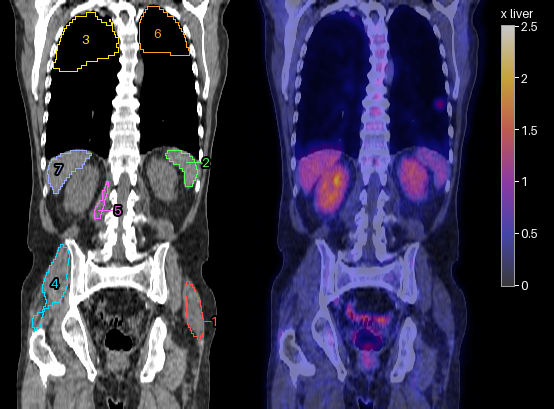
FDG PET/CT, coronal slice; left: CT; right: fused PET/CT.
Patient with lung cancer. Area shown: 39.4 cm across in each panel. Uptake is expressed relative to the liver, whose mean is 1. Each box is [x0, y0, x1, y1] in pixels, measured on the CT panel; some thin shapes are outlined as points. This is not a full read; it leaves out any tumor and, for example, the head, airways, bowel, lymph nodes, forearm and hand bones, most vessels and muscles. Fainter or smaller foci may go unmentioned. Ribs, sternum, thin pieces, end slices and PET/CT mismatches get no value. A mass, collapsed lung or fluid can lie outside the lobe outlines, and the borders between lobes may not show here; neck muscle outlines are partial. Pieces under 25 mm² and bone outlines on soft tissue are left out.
The plane lies in the back part of the trunk.
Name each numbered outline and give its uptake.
1: left gluteus maximus, mean uptake 0.3 times the liver's
2: spleen, mean uptake 0.8 times the liver's
3: right upper lobe, mean uptake 0.2 times the liver's
4: right gluteus medius, mean uptake 0.3 times the liver's
5: right psoas
6: left upper lobe, mean uptake 0.2 times the liver's
7: liver, mean uptake on this slice 1.1 times the whole liver's mean
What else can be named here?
Left kidney: [147, 159, 176, 199]; mean uptake 1.1 times the liver's
Right kidney: [64, 165, 98, 214]; mean uptake 1.3 times the liver's
Left lower lobe: [139, 50, 198, 158]; mean uptake 0.2 times the liver's
Right lower lobe: [45, 53, 119, 158]; mean uptake 0.3 times the liver's
Right middle lobe: [62, 72, 71, 77] and [52, 78, 58, 83]
Aorta: [135, 62, 145, 80]
Left deep back muscles: [129, 0, 139, 5]
Right deep back muscles: [111, 0, 116, 2]
Right gluteus maximus: [31, 303, 38, 314]
Left gluteus medius: [166, 250, 181, 311]; mean uptake 0.3 times the liver's
Right gluteus minimus: [51, 322, 58, 330]
Left hip bone: [141, 318, 166, 383]; mean uptake 0.4 times the liver's
Left ilium: [150, 244, 168, 302]; mean uptake 0.4 times the liver's
Right ilium, acetabulum and ischium: outline 65,240 74,240 77,249 84,256 82,289 85,296 76,303 76,308 85,334 88,358 96,372 93,380 89,380 85,365 61,333 62,322 70,308 71,256; mean uptake 0.5 times the liver's
Sacrum: [84, 259, 153, 296]; mean uptake 0.5 times the liver's
Right femur: [29, 331, 63, 386]; mean uptake 0.2 times the liver's
Right humerus: [34, 0, 40, 2]
Left scapula: outline 182,0 186,0 190,6 199,6 204,0 208,0 203,16 203,52 208,75 208,93 205,99 203,94 206,72 202,55 201,22 198,21 196,15 193,15 192,11 187,11; mean uptake 0.3 times the liver's
Right scapula: outline 41,0 66,0 66,2 62,2 52,12 47,22 39,62 36,96 34,96 31,75 34,68 36,52 34,43 35,28 38,21 35,3 40,3; mean uptake 0.4 times the liver's
Vertebrae (parts of 17 levels): [119, 0, 125, 2] and [101, 0, 134, 11] and [117, 12, 135, 33] and [120, 31, 137, 49] and [122, 47, 137, 61] and [120, 59, 134, 74] and [119, 75, 134, 90] and [119, 91, 135, 102] and [114, 106, 137, 118] and [112, 119, 137, 133] and [111, 134, 137, 152] and [109, 150, 139, 171] and [113, 172, 119, 183] and [130, 172, 135, 183] and [109, 190, 115, 202] and [127, 190, 137, 205] and [105, 209, 117, 227] and [123, 209, 145, 233] and [100, 225, 115, 246] and [123, 228, 136, 249] and [141, 234, 144, 239] and [89, 244, 110, 261] and [126, 244, 145, 258]; mean uptake 0.6 times the liver's
Right ribs: [71, 0, 100, 15] and [113, 19, 117, 24] and [56, 28, 62, 40] and [51, 47, 55, 55] and [47, 62, 52, 71] and [45, 78, 50, 86] and [45, 94, 49, 105] and [43, 112, 47, 124] and [41, 134, 45, 146] and [41, 156, 44, 171] and [43, 187, 46, 196]
Left ribs: [166, 6, 179, 18] and [135, 9, 142, 21] and [184, 25, 189, 36] and [190, 47, 194, 55] and [193, 62, 197, 74] and [195, 81, 198, 93] and [198, 103, 201, 115] and [198, 128, 203, 136] and [199, 150, 202, 161] and [196, 181, 199, 189]